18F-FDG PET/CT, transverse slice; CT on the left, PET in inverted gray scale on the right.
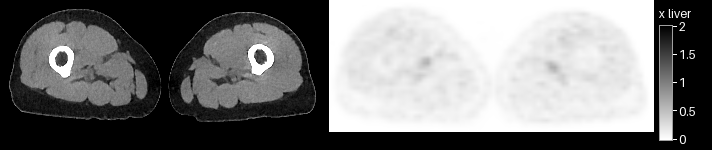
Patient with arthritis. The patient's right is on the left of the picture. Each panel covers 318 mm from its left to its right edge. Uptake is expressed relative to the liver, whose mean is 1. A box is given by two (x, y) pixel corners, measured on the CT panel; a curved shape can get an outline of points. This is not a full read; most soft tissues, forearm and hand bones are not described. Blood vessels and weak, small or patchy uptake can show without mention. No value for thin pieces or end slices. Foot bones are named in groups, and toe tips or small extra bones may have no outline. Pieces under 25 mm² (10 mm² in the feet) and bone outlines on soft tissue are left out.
The slice passes through the thighs.
[{"structure": "left femur", "location": "(248, 42)-(274, 73)", "uptake": "mean uptake 0.1 times the liver's"}, {"structure": "right femur", "location": "(48, 44)-(73, 76)", "uptake": "mean uptake 0.2 times the liver's"}]